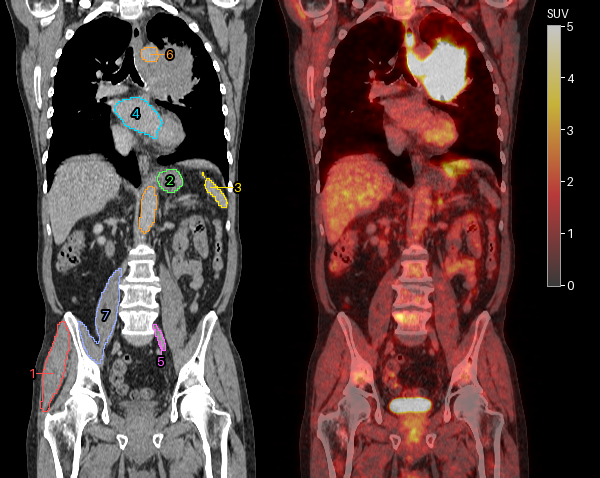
PET/CT with FDG, coronal slice; CT on the left, PET fused with CT on the right.
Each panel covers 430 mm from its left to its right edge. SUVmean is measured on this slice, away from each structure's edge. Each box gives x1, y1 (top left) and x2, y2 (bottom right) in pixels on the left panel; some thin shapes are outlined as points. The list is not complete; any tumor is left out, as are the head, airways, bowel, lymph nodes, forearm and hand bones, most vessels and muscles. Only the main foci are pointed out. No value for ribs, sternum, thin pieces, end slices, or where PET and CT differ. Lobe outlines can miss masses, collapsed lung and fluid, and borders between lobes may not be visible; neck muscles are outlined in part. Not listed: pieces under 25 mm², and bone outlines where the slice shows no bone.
The plane lies in the middle of the trunk.
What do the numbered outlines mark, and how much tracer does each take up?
1: right gluteus medius, mean SUV 1.1
2: stomach with its contents, mean SUV 1.3; within 1 cm of its outline or inside it: SUV up to 4.1 here
3: spleen
4: left atrium, mean SUV 1.6
5: left iliac vein
6: aorta, mean SUV 1.7
7: right iliopsoas muscle, mean SUV 1.1
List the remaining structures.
Left adrenal: x1=163 y1=197 x2=174 y2=215
Right adrenal: x1=112 y1=193 x2=119 y2=200
Bladder: x1=119 y1=401 x2=156 y2=408; peak above the display maximum of SUV 5
Right kidney: x1=94 y1=223 x2=102 y2=233 and x1=97 y1=236 x2=105 y2=243
Liver: x1=48 y1=154 x2=119 y2=245 and x1=183 y1=159 x2=207 y2=166; mean SUV 2.2
Lower lobe of the left lung: x1=158 y1=105 x2=227 y2=183; mean SUV 0.4
Lower lobe of the right lung: x1=46 y1=96 x2=138 y2=188; mean SUV 0.4
Middle lobe of the right lung: outline 85,92 94,92 93,98 95,102 104,105 103,108 97,110 91,106 84,96 73,95 84,94
Upper lobe of the left lung: outline 158,13 164,13 180,19 199,37 217,77 220,106 197,104 192,106 182,117 179,117 175,111 157,104 157,101 162,101 163,103 170,103 180,107 182,104 180,99 193,93 196,83 196,60 200,53 199,47 190,46 181,38 178,31 175,35 169,33 161,36 160,42 157,44 152,42 147,36 146,28 148,22; mean SUV 0.8
Upper lobe of the right lung: x1=53 y1=19 x2=130 y2=100; mean SUV 0.4
Pancreas: x1=181 y1=199 x2=198 y2=207; mean SUV 1.1
Heart muscle: x1=155 y1=116 x2=184 y2=151; mean SUV 2.3
Right atrium: x1=112 y1=126 x2=130 y2=143; mean SUV 1.4
Left ventricle: x1=157 y1=124 x2=172 y2=140
Right iliac vein: x1=114 y1=339 x2=119 y2=348
IVC: x1=113 y1=131 x2=133 y2=155
Portal or splenic vein: x1=176 y1=193 x2=190 y2=201
Pulmonary artery: x1=98 y1=86 x2=125 y2=96 and x1=147 y1=77 x2=156 y2=85; mean SUV 1.4
Left gluteus medius: x1=212 y1=324 x2=236 y2=402; mean SUV 1.1
Left gluteus minimus: x1=204 y1=349 x2=225 y2=406; mean SUV 1.2
Right gluteus minimus: outline 72,349 75,352 77,364 72,387 60,404 53,410 49,410 61,393 67,378 69,356; mean SUV 1.4
Left iliopsoas muscle: x1=160 y1=268 x2=201 y2=366; mean SUV 1.2
Left iliac bone and acetabulum: outline 210,311 214,311 217,318 203,354 203,381 208,391 206,395 190,395 182,402 179,400 175,407 176,419 171,421 172,397 179,373 197,350 197,345 202,336 202,322; mean SUV 1.3
Left ischiopubic ramus: x1=153 y1=433 x2=162 y2=447; mean SUV 1.3
Right iliac bone and acetabulum: outline 67,311 70,311 74,317 81,346 98,369 100,389 107,409 107,423 103,421 101,409 98,406 96,408 86,398 73,396 70,393 77,376 78,356 72,334 64,318; mean SUV 1.3
Right ischiopubic ramus: x1=117 y1=435 x2=126 y2=449
Right clavicle: x1=79 y1=0 x2=89 y2=8
Left femur: x1=180 y1=392 x2=229 y2=477; mean SUV 0.7
Right femur: x1=44 y1=394 x2=96 y2=477; mean SUV 0.7
Left humerus: x1=212 y1=0 x2=238 y2=6; mean SUV 0.8
Right humerus: x1=26 y1=0 x2=58 y2=18; mean SUV 0.6
Right scapula: x1=34 y1=66 x2=40 y2=106 and x1=40 y1=15 x2=53 y2=25 and x1=66 y1=0 x2=70 y2=1; mean SUV 1.3
Vertebrae (parts of six levels): x1=125 y1=0 x2=130 y2=1 and x1=120 y1=0 x2=140 y2=18 and x1=130 y1=246 x2=152 y2=254 and x1=125 y1=261 x2=157 y2=280 and x1=119 y1=285 x2=159 y2=306 and x1=120 y1=311 x2=156 y2=333; mean SUV 1.8 away from the focus
Right ribs: outline 104,2 109,2 110,4 117,6 117,10 116,8 107,8 106,10 99,12 91,20 85,21 84,23 86,17 93,13 94,9 97,9 and x1=65 y1=30 x2=72 y2=38 and x1=56 y1=49 x2=60 y2=57 and x1=51 y1=67 x2=56 y2=76 and x1=48 y1=88 x2=53 y2=96 and x1=47 y1=107 x2=52 y2=117 and x1=47 y1=127 x2=51 y2=138 and x1=42 y1=150 x2=46 y2=162 and x1=43 y1=180 x2=46 y2=192 and x1=46 y1=225 x2=49 y2=233
Left ribs: outline 144,0 159,0 165,6 173,7 176,11 176,14 169,12 166,8 160,5 146,5 143,3 and x1=190 y1=24 x2=196 y2=31 and x1=204 y1=43 x2=210 y2=51 and x1=213 y1=62 x2=218 y2=70 and x1=219 y1=84 x2=224 y2=93 and x1=222 y1=105 x2=226 y2=115 and x1=224 y1=127 x2=229 y2=140 and x1=227 y1=152 x2=231 y2=162 and x1=228 y1=180 x2=231 y2=190 and x1=226 y1=221 x2=229 y2=230
Increased uptake in the chest, left of the midline, next to the upper lobe of the left lung and the aorta covers x1=131 y1=32 x2=194 y2=102 (peak above the display maximum of SUV 5). A focus of increased uptake lies in the spine, at x1=125 y1=315 x2=127 y2=318; SUV up to 4.1 here. There is a focus of increased uptake in the lower neck or upper chest, near the midline, next to the upper lobe of the right lung and the spine (SUV up to 3.3 here), at x1=130 y1=21 x2=132 y2=25.